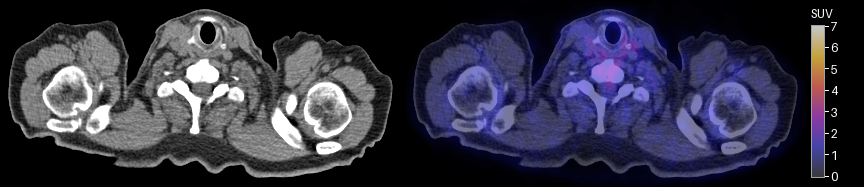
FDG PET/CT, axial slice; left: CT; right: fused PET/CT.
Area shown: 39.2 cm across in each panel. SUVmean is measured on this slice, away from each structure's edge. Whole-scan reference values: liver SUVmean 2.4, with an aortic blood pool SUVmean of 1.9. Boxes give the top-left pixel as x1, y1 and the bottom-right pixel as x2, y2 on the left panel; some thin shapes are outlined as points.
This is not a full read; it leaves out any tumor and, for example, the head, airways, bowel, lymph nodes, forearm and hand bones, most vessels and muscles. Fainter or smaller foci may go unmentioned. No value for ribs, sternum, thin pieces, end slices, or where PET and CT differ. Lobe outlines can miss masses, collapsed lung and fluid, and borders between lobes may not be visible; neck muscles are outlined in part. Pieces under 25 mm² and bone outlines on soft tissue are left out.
The slice passes through the lower neck.
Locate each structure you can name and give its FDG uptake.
The left deep back muscles (part) are at x1=204 y1=102 x2=231 y2=132, SUVmean about 1.0. Right deep back muscles (part) x1=163 y1=98 x2=188 y2=126: SUVmean about 1.0. The left clavicle is at x1=272 y1=108 x2=301 y2=146, SUVmean about 0.7. Right clavicle x1=87 y1=106 x2=110 y2=132: SUVmean about 0.7. The left humerus is at x1=304 y1=82 x2=351 y2=137, SUVmean about 0.7. Right humerus x1=43 y1=66 x2=92 y2=118: SUVmean about 0.8. Left scapula, x1=317 y1=141 x2=340 y2=154 and x1=286 y1=96 x2=295 y2=113, SUVmean about 0.6. Right scapula, x1=48 y1=115 x2=80 y2=131, SUVmean about 0.7. Vertebrae (parts of two levels), x1=186 y1=59 x2=219 y2=81 and x1=228 y1=73 x2=238 y2=80 and outline 176,81 186,85 192,95 200,98 197,115 199,131 197,132 190,131 193,124 192,105 185,95 176,91 173,86 173,82 and x1=158 y1=82 x2=172 y2=95 and x1=215 y1=84 x2=242 y2=100 and x1=207 y1=87 x2=226 y2=103, SUVmean about 2.0.